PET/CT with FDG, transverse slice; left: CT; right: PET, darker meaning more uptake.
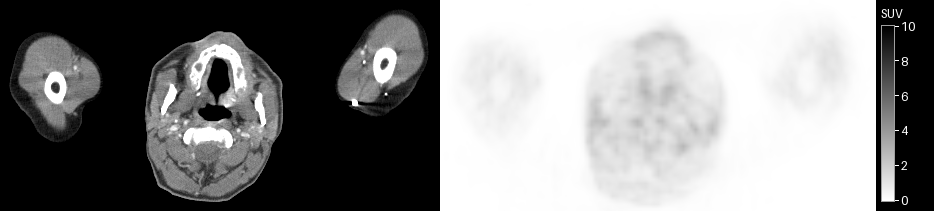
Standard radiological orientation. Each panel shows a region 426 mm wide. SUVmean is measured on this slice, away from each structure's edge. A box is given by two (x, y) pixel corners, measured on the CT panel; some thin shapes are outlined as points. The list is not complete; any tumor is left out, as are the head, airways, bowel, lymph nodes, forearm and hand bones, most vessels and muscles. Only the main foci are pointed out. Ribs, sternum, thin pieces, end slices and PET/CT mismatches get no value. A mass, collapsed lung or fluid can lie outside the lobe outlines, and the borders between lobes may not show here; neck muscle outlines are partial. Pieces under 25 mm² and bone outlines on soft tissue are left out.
Level of the upper cervical spine.
Left humerus, (373, 46)-(396, 82), SUVmean 1.0. The right humerus is at (45, 71)-(65, 102), SUVmean 0.4. The cervical vertebrae (parts of two levels) are at (195, 127)-(221, 142) and (183, 129)-(193, 143) and (222, 130)-(231, 146).